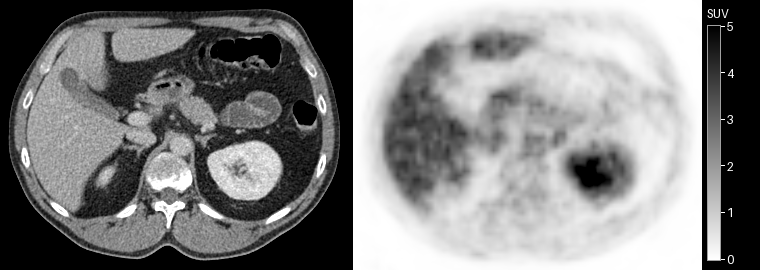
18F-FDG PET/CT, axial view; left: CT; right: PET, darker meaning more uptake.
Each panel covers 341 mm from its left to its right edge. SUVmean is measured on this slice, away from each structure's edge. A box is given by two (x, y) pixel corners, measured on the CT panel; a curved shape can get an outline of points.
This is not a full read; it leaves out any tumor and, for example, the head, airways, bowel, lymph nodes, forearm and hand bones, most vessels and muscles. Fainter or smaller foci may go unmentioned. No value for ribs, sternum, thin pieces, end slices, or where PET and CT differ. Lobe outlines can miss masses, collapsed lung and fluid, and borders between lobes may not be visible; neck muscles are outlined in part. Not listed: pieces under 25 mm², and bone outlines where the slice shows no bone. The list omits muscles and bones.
Abdominal level.
| Structure | Location | Uptake |
|---|---|---|
| left adrenal gland | (196, 134)-(216, 146) | - |
| right adrenal gland | (123, 146)-(147, 157) | - |
| gallbladder | outline (63, 69) (72, 69) (89, 92) (112, 106) (112, 114) (99, 113) (74, 99) (60, 82) | SUVmean 2.5, below the liver |
| left kidney | (208, 141)-(279, 199) | SUVmean 3.7, above the liver |
| right kidney | (99, 167)-(113, 183) | - |
| liver | (26, 30)-(130, 211) and (111, 29)-(195, 62) and (154, 109)-(161, 114) | SUVmean 3.1 |
| pancreas | (180, 97)-(216, 125) | SUVmean 1.9, below the liver |
| stomach | (148, 74)-(195, 103) | SUVmean 1.9, below the liver |
| aorta | (170, 135)-(192, 156) | SUVmean 2.3, below the liver |
| inferior vena cava | (126, 129)-(155, 146) | SUVmean 2.6, below the liver |
| portal and splenic vein | (126, 111)-(149, 125) and (203, 124)-(213, 130) | SUVmean 2.3, below the liver |
Increased uptake in or close to the left kidney lies at (222, 160)-(255, 186); peak above SUV 5, the top of the scale.